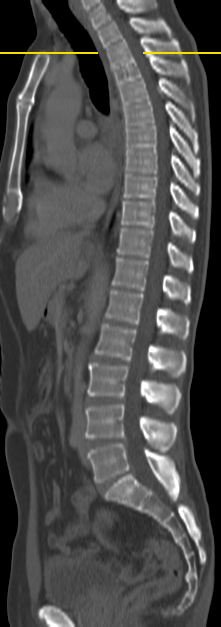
The yellow line on this side view shows where the following axial slice lies.
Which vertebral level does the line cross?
Level: T3.
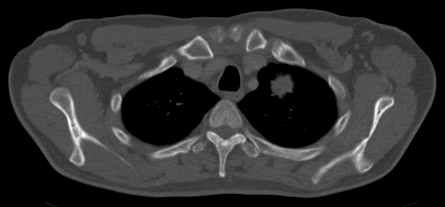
Axial CT, bone window.
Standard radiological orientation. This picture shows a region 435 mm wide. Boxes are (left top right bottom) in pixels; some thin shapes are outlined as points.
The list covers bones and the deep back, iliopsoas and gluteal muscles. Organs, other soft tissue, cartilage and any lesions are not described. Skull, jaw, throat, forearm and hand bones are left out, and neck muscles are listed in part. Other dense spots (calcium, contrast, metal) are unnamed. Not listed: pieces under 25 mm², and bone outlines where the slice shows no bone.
[{"structure": "T3 vertebra", "location": "(210 100 242 127) and outline 207,134 224,140 242,140 226,154 223,176 219,175 218,150 207,138"}, {"structure": "part of T4", "location": "(230 134 257 156) and (193 142 203 152) and (207 131 218 136)"}, {"structure": "left 1st rib", "location": "(273 42 305 66)"}, {"structure": "left 2nd rib", "location": "(329 76 345 96)"}, {"structure": "left 3rd rib", "location": "(335 111 349 135)"}, {"structure": "left 4th rib", "location": "outline 243,129 277,147 289,150 323,149 306,159 261,152"}, {"structure": "right 1st rib", "location": "(139 56 175 79)"}, {"structure": "right 2nd rib", "location": "(112 94 120 112)"}, {"structure": "right 3rd rib", "location": "(112 128 129 144)"}, {"structure": "right 4th rib", "location": "outline 196,136 199,137 186,152 178,152 162,158 152,156 152,153 156,151 172,147"}, {"structure": "sternum", "location": "(231 27 243 40) and (211 30 223 40)"}, {"structure": "left clavicle", "location": "(245 28 268 51)"}, {"structure": "right clavicle", "location": "(176 35 212 59)"}, {"structure": "left scapula", "location": "outline 380,95 392,96 394,103 381,115 365,147 364,155 371,163 370,167 360,172 349,160 344,160 314,181 313,177 321,166 352,149 368,133 374,103"}, {"structure": "right scapula", "location": "outline 60,87 70,92 83,128 116,154 98,144 86,142 83,146 84,164 79,166 70,160 72,142 66,117 50,101 51,93 and (118 155 131 165)"}, {"structure": "left deep back muscles", "location": "(229 150 263 172)"}, {"structure": "right deep back muscles", "location": "(186 147 217 172)"}]